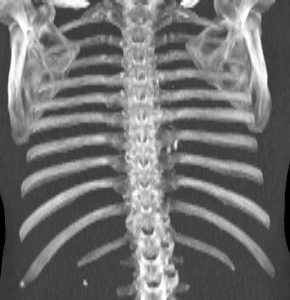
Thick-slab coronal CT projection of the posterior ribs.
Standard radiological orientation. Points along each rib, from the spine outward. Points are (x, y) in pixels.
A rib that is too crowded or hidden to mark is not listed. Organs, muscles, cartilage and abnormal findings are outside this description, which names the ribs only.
Right 1st rib: (107, 6)
Right 2nd rib: (110, 18) (68, 26)
Right 3rd rib: (109, 39) (88, 41)
Right 4th rib: (109, 59) (88, 61)
Right 5th rib: (110, 80) (89, 79) (69, 82)
Right 6th rib: (111, 98) (90, 97) (70, 101)
Right 7th rib: (112, 117) (91, 117) (70, 120)
Right 8th rib: (112, 139) (91, 139) (71, 143)
Right 9th rib: (113, 160) (92, 161) (72, 167)
Right 10th rib: (115, 182) (94, 185) (73, 192)
Right 11th rib: (117, 208) (97, 214) (77, 225)
Right 12th rib: (120, 241) (101, 250) (81, 261)
Left 1st rib: (167, 11) (187, 11)
Left 2nd rib: (168, 20) (209, 22)
Left 3rd rib: (167, 37) (188, 38)
Left 4th rib: (167, 56) (188, 55)
Left 5th rib: (168, 74) (189, 72)
Left 6th rib: (169, 95) (190, 93) (211, 95)
Left 7th rib: (170, 114) (191, 113) (212, 113)
Left 8th rib: (170, 135) (191, 135) (212, 138)
Left 9th rib: (171, 158) (192, 159) (214, 164)
Left 10th rib: (173, 181) (194, 183) (215, 190)
Left 11th rib: (175, 205) (196, 210) (218, 220)
Left 12th rib: (179, 237) (201, 245) (222, 256)